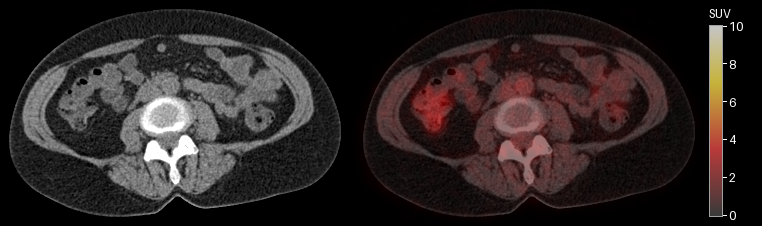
[18F]FDG PET/CT, transverse slice; left: CT; right: fused PET/CT.
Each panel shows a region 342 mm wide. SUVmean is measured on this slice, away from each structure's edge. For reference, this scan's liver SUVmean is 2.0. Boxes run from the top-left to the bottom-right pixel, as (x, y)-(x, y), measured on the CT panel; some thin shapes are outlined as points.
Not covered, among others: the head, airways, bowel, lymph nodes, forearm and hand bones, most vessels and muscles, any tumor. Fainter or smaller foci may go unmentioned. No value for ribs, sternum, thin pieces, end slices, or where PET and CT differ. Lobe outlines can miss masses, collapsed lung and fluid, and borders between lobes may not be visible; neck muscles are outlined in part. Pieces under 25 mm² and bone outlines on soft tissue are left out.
The slice passes through the abdomen.
[{"structure": "aorta", "location": "(160, 75)-(179, 94)", "uptake": "SUVmean about 2.0, similar to the liver"}, {"structure": "inferior vena cava", "location": "(142, 88)-(159, 100)"}, {"structure": "left deep back muscles", "location": "(182, 146)-(231, 190)", "uptake": "SUVmean about 0.8"}, {"structure": "right deep back muscles", "location": "(112, 160)-(167, 196)", "uptake": "SUVmean about 0.8"}, {"structure": "left psoas", "location": "(192, 101)-(217, 136)", "uptake": "SUVmean about 1.1"}, {"structure": "right psoas", "location": "(122, 111)-(137, 147)", "uptake": "SUVmean about 1.0"}, {"structure": "vertebrae (parts of two levels)", "location": "(143, 98)-(170, 128) and (180, 135)-(197, 153) and (145, 140)-(157, 161) and outline (178, 145) (184, 145) (190, 153) (176, 158) (174, 167) (179, 174) (179, 181) (172, 182) (169, 174) (171, 165) (164, 159) (151, 155) (155, 148) (159, 148) (171, 158)"}]